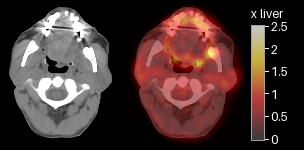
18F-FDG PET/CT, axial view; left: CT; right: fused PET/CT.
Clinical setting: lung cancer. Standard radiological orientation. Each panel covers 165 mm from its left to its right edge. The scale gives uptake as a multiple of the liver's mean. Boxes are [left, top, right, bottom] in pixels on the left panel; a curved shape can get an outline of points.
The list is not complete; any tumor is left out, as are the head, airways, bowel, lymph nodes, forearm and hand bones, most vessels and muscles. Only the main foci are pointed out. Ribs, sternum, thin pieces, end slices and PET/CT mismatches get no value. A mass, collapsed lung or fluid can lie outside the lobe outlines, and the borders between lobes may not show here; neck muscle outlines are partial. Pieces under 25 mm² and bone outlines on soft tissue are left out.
Level of the upper cervical spine.
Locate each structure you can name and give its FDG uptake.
Cervical vertebrae (parts of two levels) at outline 43,78 50,79 43,93 51,101 62,101 69,95 65,85 67,79 74,82 75,91 78,93 82,85 85,84 88,88 68,102 54,107 43,100 37,91 39,82 and [53, 78, 61, 86] and [27, 79, 31, 83].
Focal uptake at the level of the upper neck, left of the midline, in front of the spine, at [80, 48, 89, 57]: peak uptake 2.0 times the liver's mean. There is a focus of increased uptake at the level of the upper neck, left of the midline, in front of the spine (peak uptake 1.9 times the liver's mean), at [69, 60, 77, 66]. There is a focus of increased uptake at the level of the upper neck, over 4 cm in front of the spine (peak uptake 1.5 times the liver's mean), at [67, 18, 74, 25].